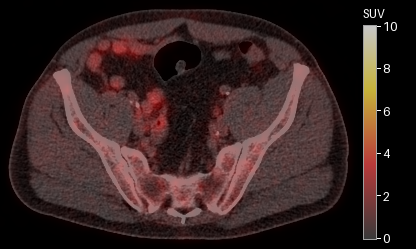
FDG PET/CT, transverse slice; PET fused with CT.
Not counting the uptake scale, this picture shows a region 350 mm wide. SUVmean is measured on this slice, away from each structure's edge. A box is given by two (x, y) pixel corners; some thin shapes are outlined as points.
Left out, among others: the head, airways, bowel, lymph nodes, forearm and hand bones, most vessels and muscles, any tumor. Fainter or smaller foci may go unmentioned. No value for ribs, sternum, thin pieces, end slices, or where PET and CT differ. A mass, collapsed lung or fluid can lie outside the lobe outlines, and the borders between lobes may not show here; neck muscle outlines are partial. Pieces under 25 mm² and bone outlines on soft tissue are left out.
The slice passes through the pelvis.
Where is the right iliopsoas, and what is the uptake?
At (74, 82)-(131, 139); SUVmean 0.7.
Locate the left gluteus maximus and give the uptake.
At (231, 170)-(330, 223); SUVmean 0.5.
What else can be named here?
Right gluteus minimus: outline (52, 85) (58, 90) (65, 119) (91, 150) (66, 139) (55, 124) (48, 107) (48, 88); SUVmean 0.7
Left gluteus medius: outline (319, 91) (324, 93) (330, 113) (324, 153) (312, 164) (272, 183) (252, 186) (252, 179) (265, 160) (302, 129); SUVmean 0.7
Right iliac vein: (132, 116)-(145, 135)
Right iliac artery: (128, 91)-(139, 113)
Left iliopsoas: (223, 70)-(293, 136); SUVmean 0.6
Right ilium: outline (60, 70) (68, 71) (74, 99) (84, 118) (95, 130) (122, 148) (121, 156) (141, 204) (139, 210) (123, 198) (97, 150) (69, 124) (62, 90) (54, 78) (55, 71); SUVmean 1.4
Right gluteus maximus: outline (32, 173) (108, 197) (124, 205) (131, 216) (127, 221) (114, 220) (101, 213) (49, 200) (32, 186); SUVmean 0.5
Left deep back muscles: (200, 214)-(210, 221)
Sacrum: (122, 145)-(239, 223); SUVmean 1.5
Right deep back muscles: (154, 210)-(176, 223)
Left ilium: outline (296, 64) (305, 65) (308, 72) (299, 88) (292, 123) (268, 145) (239, 200) (227, 212) (217, 212) (236, 172) (242, 152) (239, 145) (261, 133) (276, 118) (293, 89); SUVmean 1.4
Left iliac artery: (220, 85)-(230, 93)
Right gluteus medius: (28, 96)-(110, 189); SUVmean 0.7
Left iliac vein: (216, 116)-(228, 135)
Left gluteus minimus: outline (305, 79) (312, 80) (315, 92) (304, 123) (295, 135) (277, 143) (293, 123); SUVmean 0.7